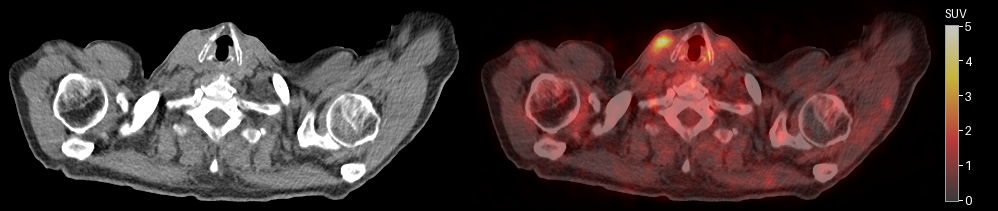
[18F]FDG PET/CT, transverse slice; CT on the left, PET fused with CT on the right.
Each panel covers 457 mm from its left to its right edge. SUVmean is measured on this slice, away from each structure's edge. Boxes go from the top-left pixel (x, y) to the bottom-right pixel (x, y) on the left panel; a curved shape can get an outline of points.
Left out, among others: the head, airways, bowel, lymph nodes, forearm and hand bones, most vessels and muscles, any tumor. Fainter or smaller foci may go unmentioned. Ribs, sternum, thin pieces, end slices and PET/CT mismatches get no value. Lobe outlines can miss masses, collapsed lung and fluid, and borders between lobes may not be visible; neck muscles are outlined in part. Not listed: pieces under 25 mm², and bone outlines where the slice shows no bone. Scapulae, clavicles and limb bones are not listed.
The slice passes through the thoracic inlet.
| Structure | Location | Uptake |
|---|---|---|
| left paraspinal muscles | (221, 132) to (248, 166) | mean SUV 0.9 |
| right paraspinal muscles | (180, 129) to (208, 163) | mean SUV 0.9 |
| vertebrae (parts of three levels) | (201, 75) to (234, 96) and (185, 98) to (244, 140) and (175, 126) to (185, 134) and (243, 129) to (259, 142) and (211, 161) to (216, 171) | mean SUV 1.4 |
| right rib | (168, 99) to (189, 107) | - |
| left rib | (245, 102) to (277, 114) | - |
There is a focus of increased uptake in the lower neck, right of the midline (SUV up to 4.6 here), at (181, 35) to (199, 50).